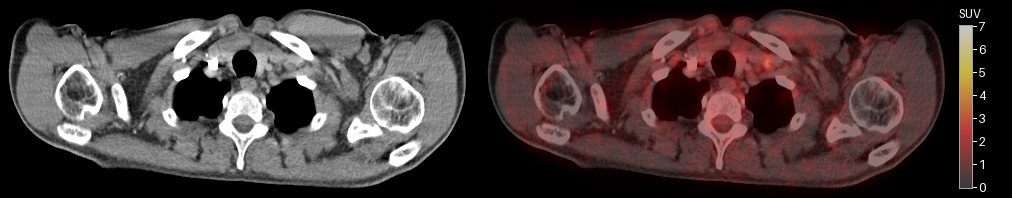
[18F]FDG PET/CT, axial slice; CT on the left, PET fused with CT on the right.
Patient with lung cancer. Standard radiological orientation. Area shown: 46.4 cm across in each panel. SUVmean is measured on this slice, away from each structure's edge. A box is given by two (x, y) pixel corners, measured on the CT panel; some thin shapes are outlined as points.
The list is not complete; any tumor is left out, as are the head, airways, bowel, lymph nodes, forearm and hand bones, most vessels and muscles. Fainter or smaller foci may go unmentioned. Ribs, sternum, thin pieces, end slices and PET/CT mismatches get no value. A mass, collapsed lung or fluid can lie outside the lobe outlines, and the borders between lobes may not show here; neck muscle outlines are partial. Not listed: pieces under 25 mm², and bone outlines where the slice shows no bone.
Level of the thoracic inlet.
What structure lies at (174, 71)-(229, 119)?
Right upper lobe, SUVmean about 0.5.
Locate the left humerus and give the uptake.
At (370, 76)-(423, 132); SUVmean about 0.5.
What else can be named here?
Left ribs: (296, 72)-(316, 88) and (310, 114)-(326, 130)
Right thyroid lobe: (222, 39)-(242, 61)
Right scapula: (58, 122)-(89, 146) and (113, 85)-(129, 123); SUVmean about 0.8
Left clavicle: (270, 30)-(311, 59); SUVmean about 0.9
Right clavicle: (174, 30)-(212, 57); SUVmean about 0.9
Left upper lobe: (268, 80)-(313, 130); SUVmean about 0.4
Left deep back muscles: (247, 140)-(276, 167); SUVmean about 1.0
Left scapula: (348, 118)-(385, 142) and (389, 142)-(418, 167); SUVmean about 0.7
Right humerus: (55, 65)-(103, 123); SUVmean about 0.5
Right deep back muscles: (203, 134)-(233, 162); SUVmean about 0.7
Vertebra: outline (240, 94) (253, 95) (258, 100) (261, 119) (256, 121) (249, 114) (239, 113) (230, 124) (240, 134) (246, 134) (256, 125) (267, 128) (266, 133) (247, 145) (241, 168) (237, 167) (239, 149) (236, 142) (219, 127) (231, 98); SUVmean about 1.4
Left thyroid lobe: (243, 39)-(266, 73)
Right ribs: (174, 69)-(189, 81) and (163, 109)-(176, 125)